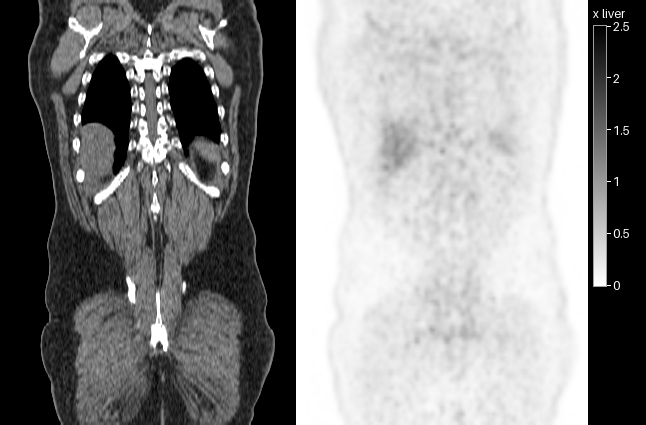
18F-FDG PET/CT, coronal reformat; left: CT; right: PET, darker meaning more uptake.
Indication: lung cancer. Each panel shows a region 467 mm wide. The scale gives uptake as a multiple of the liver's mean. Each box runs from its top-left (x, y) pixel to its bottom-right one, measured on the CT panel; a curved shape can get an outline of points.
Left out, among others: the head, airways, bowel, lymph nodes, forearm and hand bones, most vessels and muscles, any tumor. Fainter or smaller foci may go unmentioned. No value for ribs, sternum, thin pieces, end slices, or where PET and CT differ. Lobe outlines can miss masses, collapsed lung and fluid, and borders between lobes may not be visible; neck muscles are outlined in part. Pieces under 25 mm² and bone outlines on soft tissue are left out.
The plane lies in the back part of the trunk.
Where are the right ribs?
At (90, 50) to (102, 65) and (117, 50) to (127, 61) and (127, 69) to (133, 77) and (82, 72) to (89, 83) and (131, 84) to (137, 96) and (79, 94) to (84, 105) and (132, 100) to (138, 111) and (74, 116) to (79, 124) and (131, 119) to (137, 127) and (73, 137) to (78, 152) and (129, 141) to (135, 149) and outline (127, 166) (127, 174) (114, 187) (112, 193) (109, 193) (101, 202) (95, 202) (96, 194) (106, 191) (107, 187) (111, 186) (114, 178) and (77, 169) to (83, 180).
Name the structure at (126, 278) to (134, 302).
Right ilium.
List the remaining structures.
Left scapula: (201, 28) to (212, 49) and (221, 22) to (224, 24)
Right deep back muscles: (101, 172) to (155, 324) and (123, 25) to (146, 58); mean uptake 0.3 times the liver's
Spleen: (196, 141) to (219, 161)
Left deep back muscles: (159, 169) to (210, 324) and (152, 28) to (171, 55); mean uptake 0.3 times the liver's
Left lower lobe: (169, 59) to (219, 146); mean uptake 0.3 times the liver's
Left gluteus maximus: (172, 294) to (237, 421); mean uptake 0.2 times the liver's
Vertebrae (parts of 11 levels): (148, 25) to (150, 33) and (147, 37) to (149, 46) and (144, 50) to (152, 58) and (128, 53) to (168, 71) and (135, 69) to (144, 80) and (153, 69) to (161, 80) and (139, 87) to (144, 99) and (156, 87) to (159, 96) and (157, 103) to (161, 111) and (141, 106) to (144, 115) and (139, 119) to (146, 136) and (158, 119) to (166, 140) and (137, 137) to (171, 161) and (164, 159) to (169, 168) and (137, 162) to (142, 171) and (153, 172) to (157, 183) and (151, 194) to (158, 211)
Liver: (81, 122) to (114, 177); mean uptake on this slice 0.9 times the whole liver's mean
Right scapula: outline (69, 19) (75, 19) (77, 24) (85, 28) (86, 31) (91, 31) (96, 25) (100, 25) (98, 33) (94, 33) (90, 37) (83, 55) (80, 55) (85, 46) (83, 34) (77, 33) (76, 30) (70, 27)
Sacrum: (150, 300) to (167, 349)
Left ribs: (170, 50) to (204, 61) and (162, 66) to (169, 74) and (205, 69) to (212, 77) and (161, 81) to (167, 93) and (212, 87) to (218, 96) and (164, 100) to (169, 108) and (218, 106) to (223, 118) and (167, 119) to (174, 124) and (222, 134) to (227, 143) and (172, 137) to (180, 146) and (222, 162) to (228, 171) and outline (180, 162) (185, 162) (185, 165) (197, 181) (197, 183) (195, 180) (191, 180) (191, 178) (188, 177) (187, 174) (184, 174) (184, 172) (180, 168) and (200, 184) to (218, 196)
Right gluteus maximus: (74, 294) to (147, 424); mean uptake 0.2 times the liver's
Right lower lobe: (82, 56) to (130, 168); mean uptake 0.4 times the liver's
Left ilium: (183, 284) to (185, 290)